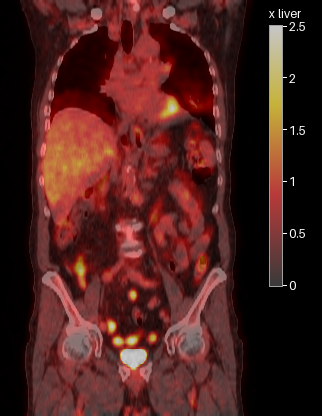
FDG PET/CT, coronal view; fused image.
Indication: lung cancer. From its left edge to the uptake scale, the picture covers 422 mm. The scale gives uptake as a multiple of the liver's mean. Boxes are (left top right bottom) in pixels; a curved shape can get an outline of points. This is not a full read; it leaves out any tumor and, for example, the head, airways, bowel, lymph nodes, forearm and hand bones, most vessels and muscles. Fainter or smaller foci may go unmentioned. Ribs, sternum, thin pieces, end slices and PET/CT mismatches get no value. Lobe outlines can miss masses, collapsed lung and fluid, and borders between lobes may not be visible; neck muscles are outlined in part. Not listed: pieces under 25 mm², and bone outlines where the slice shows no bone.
The plane lies in the middle of the trunk.
Left adrenal: (142 160 157 177). The bladder is at (120 350 147 362), peak above the display maximum of 2.5 x liver. Liver (43 106 115 224): mean uptake on this slice 1.1 times the whole liver's mean. The lower lobe of the left lung is at (207 119 214 130). Lower lobe of the right lung: (51 100 113 124) and (121 134 125 143). The middle lobe of the right lung is at (54 88 110 102), about 0.5 x liver. Upper lobe of the left lung (150 25 213 121): about 0.3 x liver. Upper lobe of the right lung, (54 28 116 90), about 0.2 x liver. The pancreas is at (161 160 176 168). The spleen is at (199 141 215 168), about 0.7 x liver. Stomach with its contents (142 144 168 159): about 0.6 x liver. The heart muscle is at (151 97 176 127), peak above the display maximum of 2.5 x liver. Left atrium, (121 88 160 118), about 0.8 x liver. Right atrium at (123 113 129 118). Left ventricle: (153 100 167 121). Aorta (122 166 143 205) and (136 38 160 55): about 0.8 x liver. Left iliac artery at (142 282 154 287). Left external iliac artery at (160 313 163 318). Right iliac artery: (103 272 111 281). Left iliac vein at (128 269 142 284). Left external iliac vein at (164 316 168 321). The right common iliac vein is at (111 263 120 274). Right external iliac or femoral vein at (100 325 105 331). IVC at (117 116 132 133) and (111 163 116 177) and (113 147 115 159). The portal or splenic vein is at (154 160 163 165). Pulmonary artery (111 66 157 87): about 0.8 x liver. Left gluteus medius (215 288 226 331): about 0.3 x liver. The right gluteus medius is at (37 297 51 340), about 0.5 x liver. The left gluteus minimus is at (204 294 220 337), about 0.3 x liver. Right gluteus minimus (49 288 63 334): about 0.4 x liver. Left iliopsoas muscle, (164 275 203 321) and (196 350 208 381), about 0.4 x liver. Right iliopsoas muscle (68 282 98 324) and (62 366 75 381): about 0.5 x liver. Left iliac bone and acetabulum, outline 213,269 221,269 225,277 223,281 219,281 218,284 214,285 204,300 204,306 199,313 201,331 189,331 183,340 180,340 177,346 174,347 174,352 168,352 164,340 166,332 169,331 172,325 176,325 177,322 182,322 186,318 197,297 202,293 208,275, about 0.4 x liver. Left pubis: (140 363 151 381). Right iliac bone and acetabulum, outline 46,272 55,272 58,275 72,306 75,307 80,318 84,322 91,322 92,325 96,325 98,328 102,338 100,356 95,356 95,347 91,343 87,343 82,337 69,337 67,334 66,328 69,324 69,316 65,312 65,307 59,294 56,293 53,287 49,287 48,284 44,284 42,281, about 0.5 x liver. Right pubis at (119 366 129 381). The left clavicle is at (164 9 174 18). Right clavicle at (92 9 100 18). The left femur is at (177 332 204 356), about 0.1 x liver. The right femur is at (62 335 91 359), about 0.2 x liver. The vertebrae (parts of three levels) are at (134 6 138 8) and (122 225 139 246) and (126 250 141 255). The right ribs are at (84 25 97 33) and (71 41 76 46) and (57 56 62 65) and (52 72 56 80) and (48 91 53 99) and (45 106 50 115) and (45 119 49 130) and (40 144 44 155) and (40 175 42 184) and (44 206 49 215). Left ribs at (170 25 182 33) and (191 38 198 46) and (205 53 209 62) and (210 69 214 74) and (213 84 217 93) and (213 106 218 118) and (216 125 220 137) and (216 150 220 162) and (218 175 221 184) and (213 203 218 212).
Focal uptake in the heart muscle, at (169 103 175 112): peak above the display maximum of 2.5 x liver.
There is increased uptake outside the named organs at (132 294 134 296) (up to 2.2 x liver). Uptake is also increased at (128 338 135 343), (115 338 120 343) and (109 322 113 331) (brightest of these: peak above the display maximum of 2.5 x liver).